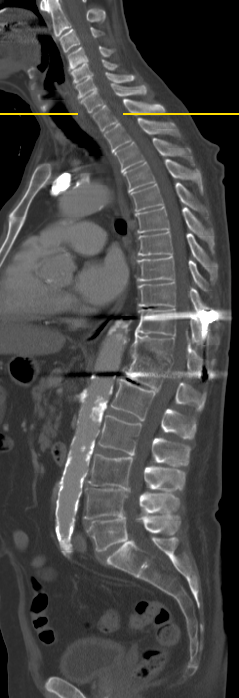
The yellow line on this side view shows where the following axial slice lies.
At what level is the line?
The line crosses the T1 vertebral body.
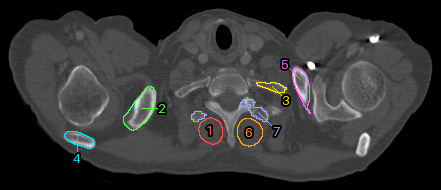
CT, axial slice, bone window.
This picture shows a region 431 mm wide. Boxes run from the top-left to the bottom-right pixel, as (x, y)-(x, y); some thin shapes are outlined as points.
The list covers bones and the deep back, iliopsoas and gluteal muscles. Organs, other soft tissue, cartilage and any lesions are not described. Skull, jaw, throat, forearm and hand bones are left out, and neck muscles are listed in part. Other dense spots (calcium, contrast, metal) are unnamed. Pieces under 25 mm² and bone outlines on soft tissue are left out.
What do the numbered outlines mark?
1: right paraspinal muscles
2: right clavicle
3: left rib 1
4: right scapula
5: left clavicle
6: left paraspinal muscles
7: T2
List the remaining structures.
T1: (210, 73)-(247, 95) and outline (207, 102) (218, 103) (227, 113) (233, 113) (239, 105) (247, 107) (233, 125) (233, 144) (228, 143) (228, 131) (222, 117) (208, 109) (205, 106)
Left rib 2: (265, 105)-(281, 115)
Right rib 1: (174, 78)-(208, 96)
Left humerus: (341, 60)-(387, 113)
Right humerus: (58, 64)-(109, 126)
Left scapula: (312, 79)-(364, 122) and (356, 133)-(371, 156)